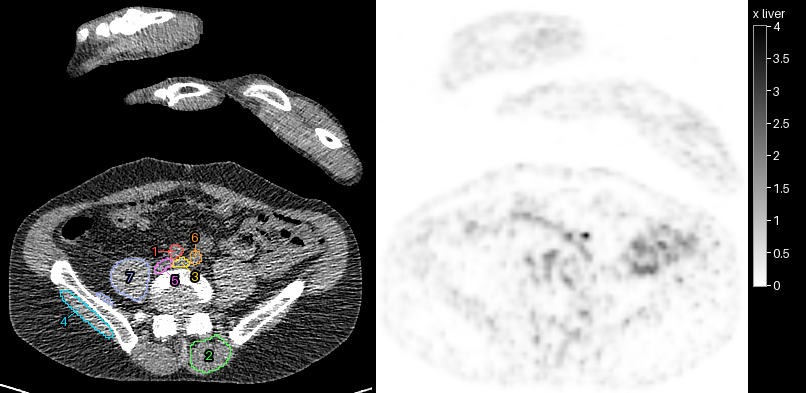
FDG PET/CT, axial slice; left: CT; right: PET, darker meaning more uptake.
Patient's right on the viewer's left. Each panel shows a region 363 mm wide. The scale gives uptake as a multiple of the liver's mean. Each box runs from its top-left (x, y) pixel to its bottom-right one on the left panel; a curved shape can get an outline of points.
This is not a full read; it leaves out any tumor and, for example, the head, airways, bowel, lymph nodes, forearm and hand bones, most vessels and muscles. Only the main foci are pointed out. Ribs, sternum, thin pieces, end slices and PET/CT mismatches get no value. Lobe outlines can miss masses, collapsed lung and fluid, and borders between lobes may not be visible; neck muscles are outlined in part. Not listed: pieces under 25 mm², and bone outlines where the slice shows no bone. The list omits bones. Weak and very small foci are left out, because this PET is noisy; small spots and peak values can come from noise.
Lower abdomen, at the iliac crests.
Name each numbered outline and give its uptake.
1: right common iliac artery
2: left deep back muscles, mean uptake 0.2 times the liver's
3: left common iliac vein
4: right gluteus medius, mean uptake 0.3 times the liver's
5: right common iliac vein
6: left common iliac artery
7: right psoas and iliacus, mean uptake 0.1 times the liver's
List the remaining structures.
Right deep back muscles: (136, 333) to (178, 372); mean uptake 0.2 times the liver's
Left psoas: (213, 259) to (252, 303); mean uptake 0.3 times the liver's